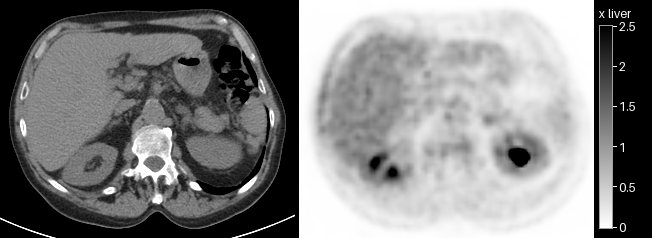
PET/CT with FDG, axial slice; left: CT; right: PET, darker meaning more uptake.
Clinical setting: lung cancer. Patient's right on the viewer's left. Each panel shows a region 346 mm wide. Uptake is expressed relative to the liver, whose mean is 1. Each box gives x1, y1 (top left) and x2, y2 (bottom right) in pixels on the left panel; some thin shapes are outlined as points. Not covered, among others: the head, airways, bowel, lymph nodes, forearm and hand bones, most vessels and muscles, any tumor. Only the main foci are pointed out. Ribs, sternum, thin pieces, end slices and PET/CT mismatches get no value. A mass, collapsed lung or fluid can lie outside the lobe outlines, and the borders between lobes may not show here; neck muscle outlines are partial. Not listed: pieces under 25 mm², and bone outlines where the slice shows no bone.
Level of the lung bases and upper abdomen.
The left adrenal is at x1=176 y1=105 x2=192 y2=127. Right adrenal: x1=109 y1=118 x2=120 y2=126. Left kidney x1=186 y1=135 x2=240 y2=167: above the display maximum of 2.5 x liver. The right kidney is at x1=62 y1=142 x2=117 y2=185, about 1.5 x liver. Liver x1=26 y1=32 x2=202 y2=171: here 1.0 times the whole liver's mean. Lower lobe of the left lung at x1=202 y1=183 x2=233 y2=193 and x1=242 y1=155 x2=262 y2=182 and x1=245 y1=59 x2=254 y2=79. The pancreas is at x1=199 y1=108 x2=227 y2=131, about 0.6 x liver. Spleen, x1=241 y1=98 x2=265 y2=133, about 0.6 x liver. Stomach with its contents x1=173 y1=50 x2=211 y2=95: about 0.6 x liver. Aorta x1=141 y1=100 x2=165 y2=122: about 0.8 x liver. IVC at x1=114 y1=99 x2=134 y2=113. The portal or splenic vein is at x1=109 y1=80 x2=117 y2=86. Left paraspinal muscles x1=165 y1=186 x2=219 y2=215: about 0.4 x liver. Right paraspinal muscles, x1=90 y1=187 x2=148 y2=215, about 0.4 x liver. The right psoas muscle is at x1=124 y1=149 x2=132 y2=160. Vertebrae (parts of two levels) x1=123 y1=130 x2=177 y2=183 and x1=152 y1=194 x2=161 y2=203: about 1.0 x liver. Right ribs at x1=21 y1=82 x2=27 y2=99 and x1=20 y1=123 x2=25 y2=136 and x1=49 y1=180 x2=66 y2=192 and x1=104 y1=187 x2=115 y2=194. Left ribs at x1=258 y1=80 x2=265 y2=93 and x1=270 y1=111 x2=273 y2=126 and x1=239 y1=177 x2=256 y2=193 and x1=189 y1=182 x2=200 y2=190.
Increased uptake in or close to the left kidney lies at x1=209 y1=148 x2=230 y2=166; peak above the display maximum of 2.5 x liver. Increased uptake in or close to the right kidney lies at x1=70 y1=156 x2=84 y2=170 and x1=88 y1=167 x2=98 y2=177; highest among them: peak above the display maximum of 2.5 x liver.